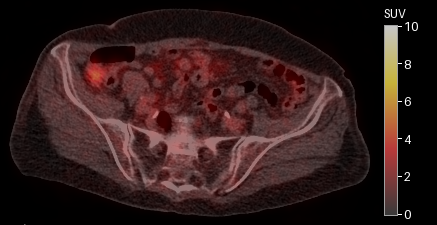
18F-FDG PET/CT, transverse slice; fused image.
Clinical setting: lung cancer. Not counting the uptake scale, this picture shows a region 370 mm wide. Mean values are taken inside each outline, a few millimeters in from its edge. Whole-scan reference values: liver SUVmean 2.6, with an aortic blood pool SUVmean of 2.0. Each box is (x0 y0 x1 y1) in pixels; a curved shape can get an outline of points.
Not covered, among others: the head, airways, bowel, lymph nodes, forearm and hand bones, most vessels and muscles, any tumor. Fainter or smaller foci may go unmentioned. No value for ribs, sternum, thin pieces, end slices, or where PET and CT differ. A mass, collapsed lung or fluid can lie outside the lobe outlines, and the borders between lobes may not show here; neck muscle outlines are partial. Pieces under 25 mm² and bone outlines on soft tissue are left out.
Pelvic level.
Outlined structures:
- Left iliac artery: (236 103 246 113)
- Right iliac artery: (140 94 153 101)
- Left iliac vein: (225 116 244 129)
- Right iliac vein: (136 102 149 113)
- Right paraspinal muscles: (148 184 172 196)
- Left gluteus maximus: outline 314,159 323,160 323,166 306,175 268,184 249,195 230,198 259,171; mean SUV 0.7
- Right gluteus maximus: outline 50,130 59,131 104,154 121,173 122,181 111,179 89,164 60,152 48,138; mean SUV 0.7
- Left gluteus medius: outline 336,113 344,114 346,126 333,152 293,156 257,167 260,159 274,148 310,136; mean SUV 0.7
- Right gluteus medius: outline 42,82 49,82 56,93 98,131 105,149 86,143 43,118 37,102 37,90; mean SUV 0.8
- Right gluteus minimus: (53 63 64 95)
- Left iliopsoas muscle: (243 96 315 135); mean SUV 0.9
- Right iliacus muscle: (74 74 124 115); mean SUV 1.1
- Right psoas muscle: (122 73 146 101); mean SUV 1.3
- Left iliac bone: outline 325,77 338,85 341,95 327,100 315,124 306,132 271,146 233,189 225,190 233,175 230,168 237,147 242,143 240,139 275,137 299,127 310,115 314,102 324,89; mean SUV 1.2
- Right iliac bone: outline 62,42 69,43 67,56 79,98 99,116 113,117 125,123 126,127 129,125 132,181 117,166 113,151 97,123 65,92 62,68 51,53; mean SUV 1.2
- Sacrum: (128 117 239 193); mean SUV 1.0
There is also increased uptake at (91 71 99 79) (SUV up to 4.4 here), outside the named organs.